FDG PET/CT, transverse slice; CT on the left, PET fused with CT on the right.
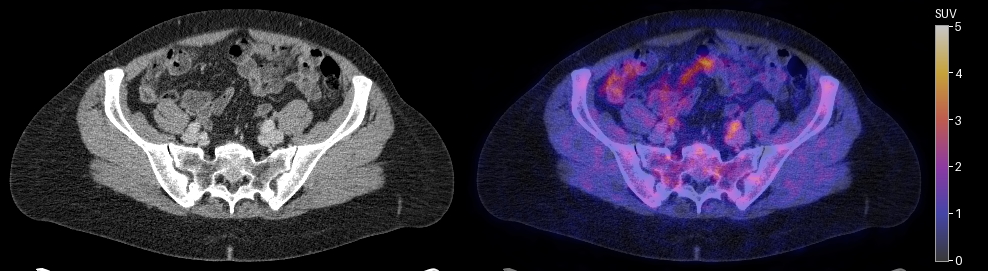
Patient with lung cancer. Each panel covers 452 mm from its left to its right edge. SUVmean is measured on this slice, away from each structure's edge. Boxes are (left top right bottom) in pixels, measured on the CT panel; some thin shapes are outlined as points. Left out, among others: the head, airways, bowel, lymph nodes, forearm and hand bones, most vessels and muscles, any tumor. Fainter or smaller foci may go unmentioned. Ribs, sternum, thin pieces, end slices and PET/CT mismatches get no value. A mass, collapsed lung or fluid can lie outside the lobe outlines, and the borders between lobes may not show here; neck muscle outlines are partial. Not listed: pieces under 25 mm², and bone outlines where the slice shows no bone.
Pelvic level.
| Structure | Location | Uptake |
|---|---|---|
| left iliac artery | (265 120 273 128) | - |
| right iliac artery | (188 122 199 131) | - |
| left iliac vein | (263 129 283 144) | mean SUV 1.6 |
| right iliac vein | (183 131 197 142) | - |
| left paraspinal muscles | (237 200 264 217) | mean SUV 0.9 |
| right paraspinal muscles | (196 198 225 217) | mean SUV 0.7 |
| left gluteus maximus | outline 368,166 378,169 381,177 375,187 330,204 283,214 291,203 310,189 | mean SUV 1.1 |
| right gluteus maximus | outline 93,160 105,161 144,181 172,202 175,210 149,204 135,194 106,184 89,168 | mean SUV 1.0 |
| left gluteus medius | outline 377,101 381,101 390,118 389,134 378,153 310,182 311,172 334,146 367,127 | mean SUV 1.1 |
| right gluteus medius | (77 109 153 179) | mean SUV 1.1 |
| right gluteus minimus | (96 86 102 102) | - |
| left iliopsoas muscle | (277 89 353 142) | mean SUV 1.2 |
| right iliopsoas muscle | (120 97 189 142) | mean SUV 1.2 |
| left iliac bone | outline 356,75 372,81 366,110 358,127 323,151 298,190 274,210 270,207 271,197 277,194 280,178 290,171 297,148 316,145 329,138 353,110 353,78 | mean SUV 1.6 |
| right iliac bone | outline 111,69 122,71 118,86 122,116 149,143 167,145 173,170 185,178 185,188 192,195 193,204 189,207 183,207 166,193 146,152 106,116 103,74 | mean SUV 1.5 |
| sacrum | (170 141 293 211) | mean SUV 1.8 |